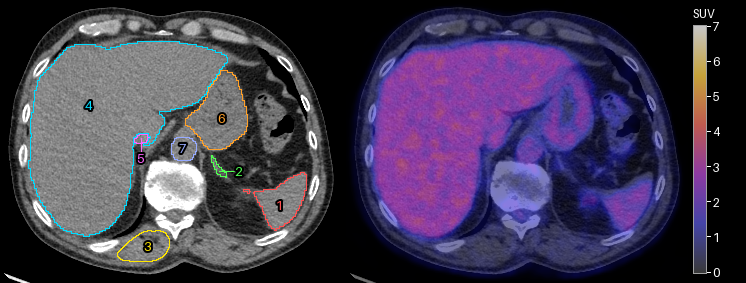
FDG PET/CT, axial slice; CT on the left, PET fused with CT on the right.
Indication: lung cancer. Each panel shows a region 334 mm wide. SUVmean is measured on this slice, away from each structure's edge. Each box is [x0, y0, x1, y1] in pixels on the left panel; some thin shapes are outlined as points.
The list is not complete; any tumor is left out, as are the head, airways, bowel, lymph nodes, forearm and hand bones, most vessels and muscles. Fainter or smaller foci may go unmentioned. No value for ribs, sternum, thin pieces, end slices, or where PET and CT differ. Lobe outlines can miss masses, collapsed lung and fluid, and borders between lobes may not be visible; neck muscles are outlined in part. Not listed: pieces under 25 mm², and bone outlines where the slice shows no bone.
Lower chest and upper abdomen.
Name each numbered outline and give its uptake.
1: spleen, SUVmean about 2.1, below the liver
2: left adrenal gland
3: right deep back muscles, SUVmean about 0.4
4: liver, SUVmean about 2.7
5: inferior vena cava
6: stomach, SUVmean about 1.9, below the liver
7: aorta, SUVmean about 2.0, below the liver
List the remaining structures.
Right adrenal gland: [131, 172, 135, 185]
Right lower lobe: [127, 218, 139, 231]
Left upper lobe: outline 263,52 266,52 286,69 292,78 295,91 288,88 288,84 274,71 267,58 263,56
Left deep back muscles: [180, 230, 246, 261]; SUVmean about 0.6
Vertebrae (parts of two levels): [152, 163, 200, 181] and [146, 188, 197, 211] and [158, 221, 191, 237]
Right ribs: [33, 59, 47, 76] and [22, 105, 29, 122] and [19, 146, 26, 166] and [33, 202, 50, 226] and [89, 241, 117, 251]
Left ribs: [278, 57, 292, 71] and [301, 96, 309, 110] and [309, 132, 316, 148] and [309, 177, 317, 199] and [255, 231, 286, 245]